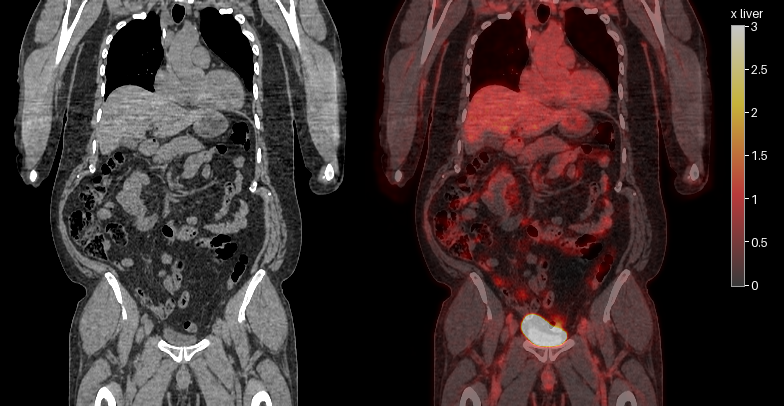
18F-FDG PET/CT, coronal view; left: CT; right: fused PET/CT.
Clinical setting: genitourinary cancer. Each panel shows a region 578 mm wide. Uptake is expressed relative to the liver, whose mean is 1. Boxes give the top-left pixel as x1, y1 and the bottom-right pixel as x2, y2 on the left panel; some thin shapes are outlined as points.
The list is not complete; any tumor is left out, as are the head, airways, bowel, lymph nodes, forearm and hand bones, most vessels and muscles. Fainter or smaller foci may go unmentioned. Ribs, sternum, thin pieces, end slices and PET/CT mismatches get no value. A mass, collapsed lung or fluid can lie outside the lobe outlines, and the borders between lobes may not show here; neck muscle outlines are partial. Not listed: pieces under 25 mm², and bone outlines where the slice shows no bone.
The plane lies in the middle of the trunk.
Structures:
Bladder: x1=163 y1=327 x2=196 y2=345; peak above the display maximum of 3 x liver
Gallbladder: x1=119 y1=138 x2=136 y2=150; about 0.4 x liver
Liver: x1=98 y1=86 x2=207 y2=154; mean uptake on this slice 0.9 times the whole liver's mean
Lower lobe of the right lung: x1=104 y1=91 x2=111 y2=99
Middle lobe of the right lung: x1=105 y1=64 x2=159 y2=93; about 0.3 x liver
Upper lobe of the left lung: x1=200 y1=10 x2=252 y2=90; about 0.2 x liver
Upper lobe of the right lung: x1=107 y1=15 x2=162 y2=66; about 0.2 x liver
Pancreas: x1=153 y1=138 x2=203 y2=163; about 0.5 x liver
Stomach with its contents: x1=192 y1=114 x2=227 y2=138; about 0.6 x liver
Heart muscle: outline 211,69 232,70 238,76 244,89 244,100 237,109 205,109 194,102 192,89 200,95 205,103 215,104 216,106 230,106 238,102 240,94 234,79 225,72 218,72 206,77 205,73; about 0.7 x liver
Right atrium: x1=155 y1=69 x2=188 y2=102; about 0.8 x liver
Left ventricle: x1=192 y1=73 x2=239 y2=105; about 0.9 x liver
Right ventricle: x1=184 y1=92 x2=194 y2=103
Aorta: x1=169 y1=31 x2=199 y2=84; about 0.9 x liver
Left external iliac or femoral artery: x1=216 y1=317 x2=221 y2=323
Right iliac artery: x1=142 y1=312 x2=147 y2=321
Left external iliac or femoral vein: x1=212 y1=322 x2=220 y2=335
Right external iliac or femoral vein: x1=145 y1=320 x2=152 y2=335; about 0.6 x liver
Portal or splenic vein: x1=153 y1=125 x2=158 y2=128
Pulmonary artery: x1=192 y1=47 x2=209 y2=65; about 0.9 x liver
Left gluteus medius: x1=256 y1=281 x2=283 y2=330; about 0.2 x liver
Right gluteus medius: x1=80 y1=287 x2=106 y2=339; about 0.2 x liver
Left gluteus minimus: x1=248 y1=287 x2=262 y2=333; about 0.2 x liver
Right gluteus minimus: x1=105 y1=284 x2=117 y2=320; about 0.2 x liver
Left iliopsoas muscle: x1=222 y1=278 x2=251 y2=368; about 0.3 x liver
Right iliopsoas muscle: x1=116 y1=287 x2=141 y2=364; about 0.2 x liver
Left iliac bone: outline 261,268 264,273 251,293 244,311 244,319 239,321 240,308 248,294 252,278; about 0.3 x liver
Left pubis: x1=184 y1=339 x2=210 y2=361; about 0.4 x liver
Right pubis: x1=157 y1=339 x2=181 y2=361; about 0.4 x liver
Right iliac bone: outline 108,271 117,283 126,319 123,319 122,305 116,298 114,289 105,276; about 0.2 x liver
Left femur: x1=252 y1=390 x2=271 y2=405; about 0.1 x liver
Right femur: x1=95 y1=387 x2=114 y2=405; about 0.2 x liver
Left humerus: outline 275,0 293,1 299,47 281,11 281,7 and x1=325 y1=164 x2=333 y2=179; about 0.4 x liver
Right humerus: outline 68,0 86,0 61,58 56,63 56,54 and x1=31 y1=170 x2=36 y2=179; about 0.3 x liver
Right ribs: x1=133 y1=13 x2=145 y2=18 and x1=116 y1=22 x2=125 y2=28 and x1=106 y1=34 x2=112 y2=43 and x1=103 y1=48 x2=106 y2=56 and x1=100 y1=64 x2=104 y2=74 and x1=102 y1=84 x2=104 y2=96 and x1=97 y1=108 x2=101 y2=119 and x1=93 y1=141 x2=95 y2=151 and x1=89 y1=164 x2=94 y2=172
Left ribs: x1=220 y1=9 x2=232 y2=12 and x1=235 y1=15 x2=244 y2=22 and x1=243 y1=31 x2=253 y2=40 and x1=252 y1=45 x2=258 y2=55 and x1=254 y1=63 x2=258 y2=72 and x1=253 y1=84 x2=257 y2=99 and x1=255 y1=114 x2=259 y2=127 and x1=257 y1=148 x2=260 y2=160 and x1=250 y1=182 x2=256 y2=191
On PET there is increased uptake at x1=157 y1=314 x2=201 y2=345, in or next to the bladder (peak above the display maximum of 3 x liver). The bladder's area of uptake on PET is larger than its outline on the CT.